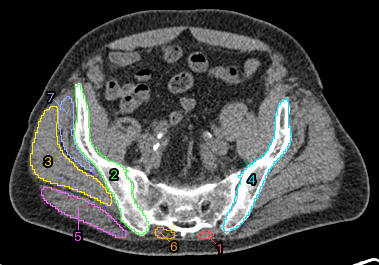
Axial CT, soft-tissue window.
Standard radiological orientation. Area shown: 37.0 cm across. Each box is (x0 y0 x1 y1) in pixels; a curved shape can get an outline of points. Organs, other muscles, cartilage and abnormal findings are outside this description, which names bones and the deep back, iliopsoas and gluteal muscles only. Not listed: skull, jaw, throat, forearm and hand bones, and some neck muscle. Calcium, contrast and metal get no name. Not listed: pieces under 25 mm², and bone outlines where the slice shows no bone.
Pelvis.
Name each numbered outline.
1: left deep back muscles
2: right ilium
3: right gluteus medius
4: left ilium
5: right gluteus maximus
6: right deep back muscles
7: right gluteus minimus
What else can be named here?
Sacrum: (127 169 239 235)
Left gluteus maximus: outline 317,187 333,190 328,205 281,218 253,234 243,234 244,227 261,210
Left gluteus medius: outline 312,106 327,119 339,158 336,171 330,177 258,202 266,186 308,145
Left gluteus minimus: (275 102 310 169)
Left iliopsoas: (220 86 283 160)
Right iliopsoas: (87 95 139 160)